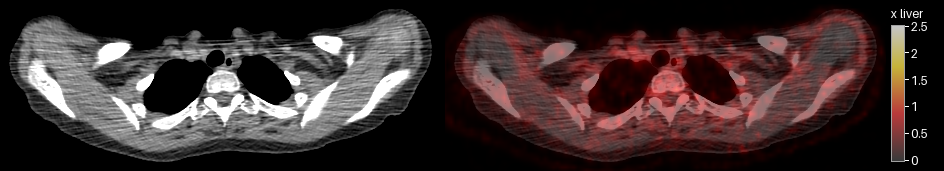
FDG PET/CT, transverse slice; left: CT; right: fused PET/CT.
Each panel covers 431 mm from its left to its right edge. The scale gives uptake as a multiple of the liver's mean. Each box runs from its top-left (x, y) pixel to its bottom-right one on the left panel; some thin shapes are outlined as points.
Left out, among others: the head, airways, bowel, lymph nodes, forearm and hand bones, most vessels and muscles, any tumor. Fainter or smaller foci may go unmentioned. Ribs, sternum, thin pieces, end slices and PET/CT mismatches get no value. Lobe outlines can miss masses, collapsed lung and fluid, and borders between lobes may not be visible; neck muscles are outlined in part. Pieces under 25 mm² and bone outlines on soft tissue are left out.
Level of the thoracic inlet.
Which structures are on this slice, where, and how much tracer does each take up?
On this slice:
Left upper lobe: (240, 58) to (287, 100); mean uptake 0.2 times the liver's
Right upper lobe: (148, 61) to (208, 109); mean uptake 0.2 times the liver's
Left deep back muscles: (230, 110) to (258, 134); mean uptake 0.4 times the liver's
Right deep back muscles: (190, 113) to (220, 135); mean uptake 0.5 times the liver's
Left clavicle: (313, 36) to (343, 53); mean uptake 0.4 times the liver's
Right clavicle: (91, 43) to (129, 67); mean uptake 0.4 times the liver's
Left humerus: (389, 30) to (405, 48)
Left scapula: outline (400, 68) (406, 71) (405, 76) (365, 115) (349, 121) (366, 105) (377, 84) and (304, 86) to (334, 121) and (345, 45) to (372, 64) and (382, 32) to (406, 63); mean uptake 0.5 times the liver's
Right scapula: (30, 36) to (73, 116) and (67, 57) to (91, 67) and (117, 101) to (137, 125); mean uptake 0.3 times the liver's
Vertebrae (parts of two levels): (207, 70) to (240, 92) and (233, 94) to (256, 114) and (191, 98) to (215, 118) and (208, 102) to (238, 121); mean uptake 0.6 times the liver's
Right ribs: (136, 73) to (153, 89) and outline (196, 100) (192, 112) (173, 126) (167, 129) (151, 124) (179, 113) and (133, 104) to (144, 115)
Left ribs: (285, 70) to (300, 84) and (296, 93) to (306, 104) and outline (251, 95) (274, 106) (295, 110) (297, 114) (284, 118) (276, 117) (259, 109)